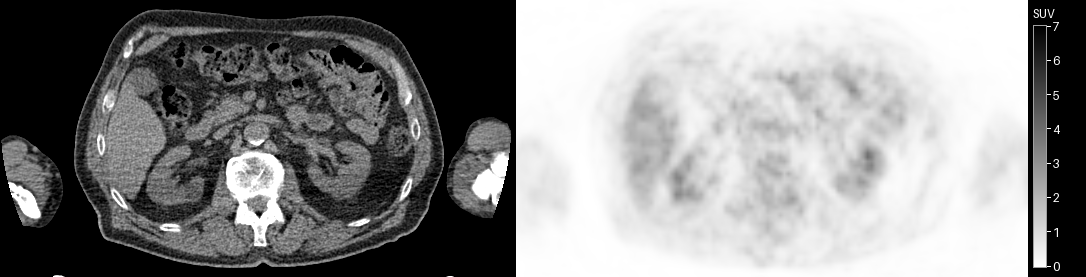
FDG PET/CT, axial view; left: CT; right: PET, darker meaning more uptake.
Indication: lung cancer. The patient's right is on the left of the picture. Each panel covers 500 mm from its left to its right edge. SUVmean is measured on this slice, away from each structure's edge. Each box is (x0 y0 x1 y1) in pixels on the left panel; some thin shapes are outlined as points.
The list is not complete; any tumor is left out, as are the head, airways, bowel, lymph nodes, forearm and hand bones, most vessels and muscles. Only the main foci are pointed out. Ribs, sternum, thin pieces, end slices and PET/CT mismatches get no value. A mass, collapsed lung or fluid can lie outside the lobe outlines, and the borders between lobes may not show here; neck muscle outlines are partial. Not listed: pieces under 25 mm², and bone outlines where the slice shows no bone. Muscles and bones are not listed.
Abdominal level.
Structures:
- Gallbladder: (131 68 157 95); SUVmean about 1.2
- Left kidney: (308 142 370 196); SUVmean about 2.1
- Right kidney: (146 145 203 204); SUVmean about 2.1
- Liver: (106 74 165 198); SUVmean about 2.0
- Pancreas: (204 96 248 124); SUVmean about 1.4
- Aorta: (244 122 268 142); SUVmean about 1.7
- Inferior vena cava: (214 125 230 139)